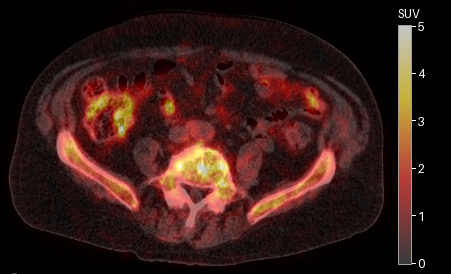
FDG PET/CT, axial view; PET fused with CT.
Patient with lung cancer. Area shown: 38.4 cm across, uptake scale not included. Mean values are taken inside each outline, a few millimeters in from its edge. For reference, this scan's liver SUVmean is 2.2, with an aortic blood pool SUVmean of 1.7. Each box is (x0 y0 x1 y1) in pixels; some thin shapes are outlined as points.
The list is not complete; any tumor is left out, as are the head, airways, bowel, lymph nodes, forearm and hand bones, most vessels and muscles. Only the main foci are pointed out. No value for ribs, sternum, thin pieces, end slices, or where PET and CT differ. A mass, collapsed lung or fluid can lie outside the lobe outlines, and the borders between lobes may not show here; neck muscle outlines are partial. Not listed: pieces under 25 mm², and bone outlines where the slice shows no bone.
Level of the iliac crests.
| Structure | Location | Uptake |
|---|---|---|
| aorta | (200 124 213 137) | - |
| right common iliac artery | (185 121 199 132) | - |
| inferior vena cava | (171 127 187 140) | - |
| left deep back muscles | (197 216 242 246) | SUVmean 0.7 |
| right deep back muscles | (138 199 184 240) | SUVmean 0.7 |
| left gluteus medius | (295 190 319 206) | - |
| right gluteus medius | outline 68,170 77,171 110,191 116,201 111,203 81,189 69,180 66,175 | SUVmean 0.7 |
| left psoas | (237 142 260 184) | SUVmean 1.0 |
| right psoas | (134 139 159 170) | SUVmean 0.6 |
| left ilium | outline 328,147 335,158 334,174 329,182 278,206 252,225 247,220 247,213 262,198 303,181 318,162 322,150 | SUVmean 2.4 |
| right ilium | outline 61,129 69,130 77,149 90,163 131,187 139,203 137,208 127,208 96,180 84,176 58,157 57,135 | SUVmean 2.3 |
| vertebrae (parts of two levels) | (147 146 246 226) and (173 196 183 206) and (209 203 218 211) | SUVmean 3.1 |